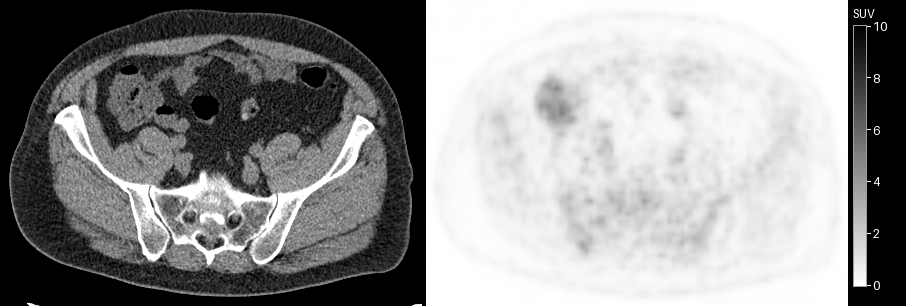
PET/CT with FDG, transverse slice; CT on the left, PET in inverted gray scale on the right.
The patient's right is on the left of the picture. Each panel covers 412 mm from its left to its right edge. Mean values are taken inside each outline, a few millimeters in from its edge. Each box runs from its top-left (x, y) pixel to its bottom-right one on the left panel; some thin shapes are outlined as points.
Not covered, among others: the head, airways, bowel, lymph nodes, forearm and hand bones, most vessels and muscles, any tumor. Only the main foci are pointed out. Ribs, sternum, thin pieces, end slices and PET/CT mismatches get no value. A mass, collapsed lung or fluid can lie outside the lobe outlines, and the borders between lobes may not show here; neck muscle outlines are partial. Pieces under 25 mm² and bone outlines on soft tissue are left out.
Pelvic level.
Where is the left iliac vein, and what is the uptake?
At (242, 163) to (259, 184); SUVmean 1.3.
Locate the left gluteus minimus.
At (336, 162) to (361, 182).
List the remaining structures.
Left ilium: outline (356, 116) (368, 120) (373, 130) (359, 145) (355, 162) (342, 175) (309, 193) (294, 214) (278, 253) (261, 264) (255, 262) (251, 255) (252, 245) (271, 221) (280, 192) (296, 191) (322, 176) (351, 139); SUVmean 1.7
Right gluteus medius: (49, 142) to (133, 235); SUVmean 0.8
Left deep back muscles: (217, 253) to (248, 272); SUVmean 0.7
Left gluteus maximus: outline (359, 229) (368, 229) (371, 238) (356, 252) (293, 270) (275, 268) (277, 263) (295, 254); SUVmean 0.6
Right gluteus minimus: (63, 136) to (90, 165)
Left iliac artery: (251, 143) to (262, 156)
Right iliac artery: (171, 136) to (185, 150)
Right ilium: outline (71, 105) (76, 105) (81, 112) (91, 147) (101, 161) (118, 176) (148, 185) (147, 195) (154, 216) (168, 234) (164, 252) (154, 261) (143, 253) (138, 241) (128, 192) (82, 155) (63, 126) (55, 121) (58, 112); SUVmean 1.8
Right deep back muscles: (169, 245) to (202, 268); SUVmean 0.8
Right gluteus maximus: outline (66, 219) (77, 220) (109, 239) (133, 246) (136, 261) (125, 261) (98, 250); SUVmean 0.5
Right iliac vein: (174, 154) to (190, 173); SUVmean 1.7
Sacrum: (149, 172) to (276, 264); SUVmean 1.8
Left gluteus medius: (289, 148) to (384, 245); SUVmean 0.8
Right iliopsoas: (86, 117) to (171, 182); SUVmean 0.8
Left iliopsoas: (259, 112) to (351, 190); SUVmean 0.8